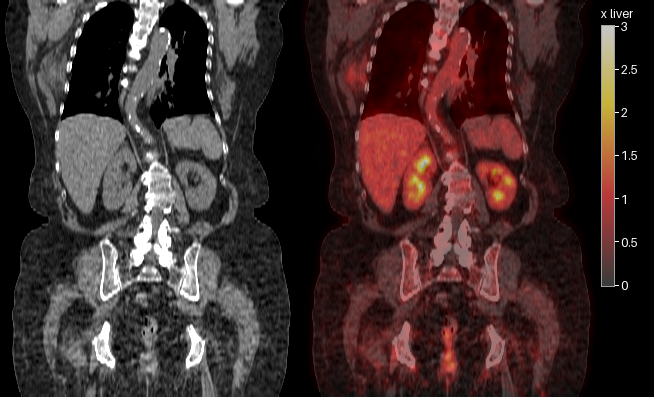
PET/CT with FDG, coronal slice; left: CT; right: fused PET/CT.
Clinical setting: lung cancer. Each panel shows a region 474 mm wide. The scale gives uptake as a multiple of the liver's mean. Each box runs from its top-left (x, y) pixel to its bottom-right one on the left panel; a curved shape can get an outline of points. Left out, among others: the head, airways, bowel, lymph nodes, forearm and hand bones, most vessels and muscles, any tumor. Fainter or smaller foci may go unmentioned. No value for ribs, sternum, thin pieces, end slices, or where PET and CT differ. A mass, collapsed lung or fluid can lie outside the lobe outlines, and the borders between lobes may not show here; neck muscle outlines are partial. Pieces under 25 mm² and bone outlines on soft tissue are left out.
The plane lies in the back part of the trunk.
Left adrenal gland at (172, 144) to (174, 149). Right adrenal gland at (123, 141) to (126, 143). Left kidney, (176, 159) to (216, 208), mean uptake 1.3 times the liver's. The right kidney is at (103, 147) to (135, 208), mean uptake 1.4 times the liver's. Liver (58, 113) to (125, 212): mean uptake on this slice 1.0 times the whole liver's mean. Left lower lobe (152, 63) to (213, 127) and (160, 59) to (165, 74): mean uptake 0.4 times the liver's. Right lower lobe (62, 53) to (124, 121): mean uptake 0.4 times the liver's. The left upper lobe is at (160, 3) to (207, 99), mean uptake 0.3 times the liver's. Right upper lobe (76, 3) to (132, 55): mean uptake 0.3 times the liver's. Spleen, (163, 116) to (221, 158), mean uptake 0.7 times the liver's. The aorta is at outline (155, 31) (166, 31) (168, 34) (168, 46) (159, 63) (159, 71) (156, 77) (149, 84) (148, 90) (139, 97) (135, 106) (137, 121) (154, 138) (154, 143) (146, 143) (141, 134) (128, 121) (125, 103) (133, 87) (133, 81) (136, 80) (136, 75) (143, 68) (148, 58) (150, 44), mean uptake 0.8 times the liver's. Pulmonary artery: (166, 53) to (175, 68). Left gluteus maximus (221, 281) to (257, 383): mean uptake 0.4 times the liver's. The right gluteus maximus is at (45, 284) to (74, 352), mean uptake 0.4 times the liver's. Left gluteus medius (199, 250) to (220, 302): mean uptake 0.2 times the liver's. The right gluteus medius is at (75, 244) to (100, 299), mean uptake 0.3 times the liver's. Left psoas (173, 181) to (188, 224): mean uptake 0.3 times the liver's. The right psoas is at (123, 184) to (138, 212), mean uptake 0.3 times the liver's. The left ilium is at (180, 244) to (200, 299), mean uptake 0.5 times the liver's. The left ischium is at (185, 325) to (204, 368), mean uptake 0.4 times the liver's. Right ilium (100, 241) to (118, 299): mean uptake 0.6 times the liver's. Right hip bone (92, 322) to (114, 368): mean uptake 0.5 times the liver's. Sacrum, (159, 256) to (185, 290) and outline (130, 256) (134, 256) (134, 263) (137, 263) (138, 259) (141, 259) (141, 262) (138, 265) (130, 266) (129, 283) (126, 284) (126, 287) (122, 287) (121, 290) (116, 274) (116, 266) (119, 269) (123, 269) (124, 266) (128, 265) and (138, 269) to (160, 280), mean uptake 0.5 times the liver's. The left humerus is at (226, 0) to (243, 5). Right scapula: (58, 0) to (67, 2). The vertebrae (parts of 11 levels) are at (152, 0) to (157, 2) and (138, 0) to (158, 18) and (136, 16) to (154, 30) and (132, 28) to (148, 43) and (130, 41) to (143, 55) and (133, 56) to (137, 58) and (144, 163) to (166, 177) and (146, 175) to (173, 196) and (145, 197) to (173, 212) and (138, 216) to (151, 246) and (158, 219) to (178, 246) and outline (136, 234) (138, 247) (144, 247) (145, 244) (150, 244) (150, 246) (145, 250) (145, 252) (141, 253) (141, 258) (138, 258) (137, 262) (134, 262) (135, 256) (133, 255) (133, 250) (137, 249) (136, 244) (134, 243) and (167, 238) to (170, 246) and (155, 244) to (171, 262), mean uptake 0.7 times the liver's. Right ribs: (95, 0) to (105, 8) and (130, 0) to (135, 2) and (136, 9) to (137, 15) and (83, 13) to (88, 21) and (75, 28) to (80, 37) and (71, 47) to (75, 55) and (67, 63) to (71, 71) and (64, 84) to (68, 93) and (60, 103) to (62, 115) and (55, 131) to (58, 140) and (56, 163) to (58, 171) and (62, 191) to (64, 196). Left ribs: (160, 3) to (163, 5) and (199, 13) to (206, 18) and (207, 19) to (212, 30) and (208, 31) to (212, 43) and (207, 44) to (211, 55) and (206, 56) to (210, 68) and (205, 72) to (209, 83) and (207, 91) to (212, 99) and (215, 113) to (220, 124) and (223, 144) to (227, 152) and (220, 175) to (224, 183).
Increased uptake in or close to the left kidney lies at (195, 191) to (201, 199); peak uptake 2.6 times the liver's mean. On PET there is increased uptake at (113, 178) to (124, 193) and (118, 156) to (129, 171), in or next to the right kidney (highest among them: peak above 3 times the liver's mean, the top of the scale).